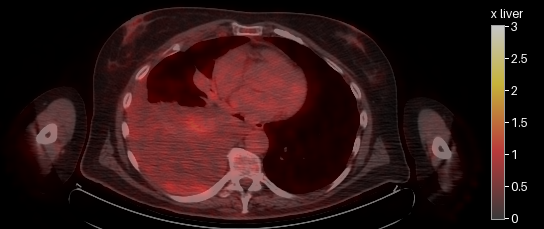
[18F]FDG PET/CT, axial view; fused image.
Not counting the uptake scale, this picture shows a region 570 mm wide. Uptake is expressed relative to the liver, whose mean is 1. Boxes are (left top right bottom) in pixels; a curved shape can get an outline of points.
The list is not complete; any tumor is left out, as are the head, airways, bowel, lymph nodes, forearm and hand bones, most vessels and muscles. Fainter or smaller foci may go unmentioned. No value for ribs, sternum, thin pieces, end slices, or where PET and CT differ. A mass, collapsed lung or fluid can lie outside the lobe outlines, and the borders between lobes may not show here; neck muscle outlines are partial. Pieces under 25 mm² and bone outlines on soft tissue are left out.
Thoracic level.
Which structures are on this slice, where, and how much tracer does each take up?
| Structure | Location | Uptake |
|---|---|---|
| left lower lobe | (264 92 358 192) | mean uptake 0.2 times the liver's |
| right middle lobe | (149 55 197 94) | mean uptake 0.3 times the liver's |
| left upper lobe | outline 272,37 285,38 307,47 339,74 350,92 326,107 298,114 308,100 309,78 297,60 269,39 | mean uptake 0.2 times the liver's |
| right upper lobe | (177 37 245 73) | mean uptake 0.3 times the liver's |
| myocardium | (269 68 307 116) | - |
| left atrium | (232 91 276 117) | mean uptake 0.7 times the liver's |
| right atrium | (213 51 242 95) | mean uptake 0.7 times the liver's |
| left ventricle | (259 78 297 110) | mean uptake 0.7 times the liver's |
| right ventricle | (250 48 289 71) | mean uptake 0.6 times the liver's |
| aorta | (245 131 268 153) and (246 68 257 78) | mean uptake 0.7 times the liver's |
| left deep back muscles | (250 194 286 209) | mean uptake 0.3 times the liver's |
| right deep back muscles | (209 195 240 209) | mean uptake 0.4 times the liver's |
| left humerus | (432 137 450 158) | mean uptake 0.2 times the liver's |
| right humerus | (37 123 57 143) | mean uptake 0.3 times the liver's |
| sternum | (236 24 261 35) | - |
| vertebrae (parts of two levels) | (219 151 260 196) and (242 195 250 211) | - |
| right ribs | (163 49 174 55) and (135 66 148 80) and (124 93 130 108) and (122 123 128 137) and (128 151 139 171) and outline 227,174 230,178 218,192 203,200 179,201 171,197 190,197 200,194 | - |
| left ribs | (326 59 342 73) and (351 84 360 99) and (360 112 366 127) and (352 138 359 155) and (327 168 349 191) and (260 174 291 197) | - |